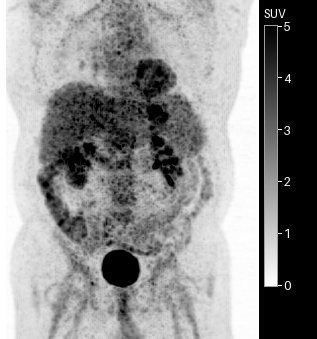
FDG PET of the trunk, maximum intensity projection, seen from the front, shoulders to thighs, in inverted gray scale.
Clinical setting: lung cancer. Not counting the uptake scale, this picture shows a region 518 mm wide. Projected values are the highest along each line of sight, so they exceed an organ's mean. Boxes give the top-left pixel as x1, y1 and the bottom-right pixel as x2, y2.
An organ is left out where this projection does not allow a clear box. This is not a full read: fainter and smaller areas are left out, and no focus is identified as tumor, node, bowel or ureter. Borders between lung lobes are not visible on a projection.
Organs that stand out:
Heart: x1=100 y1=52 x2=178 y2=104; peak above SUV 5, the top of the scale
Liver: x1=36 y1=80 x2=175 y2=171; projected value about SUV 3.6
Spleen: x1=144 y1=92 x2=207 y2=165; projected value about SUV 2.9
Left kidney: x1=146 y1=128 x2=186 y2=191; peak above SUV 5, the top of the scale
Right kidney: x1=60 y1=139 x2=101 y2=192; peak above SUV 5, the top of the scale
Urinary bladder: x1=100 y1=248 x2=140 y2=288; peak above SUV 5, the top of the scale
A focus of increased uptake lies over the liver, at x1=55 y1=146 x2=73 y2=165; peak above SUV 5, the top of the scale. There is a focus of increased uptake over the aorta (peak above SUV 5, the top of the scale), at x1=129 y1=139 x2=136 y2=149. There is a focus of increased uptake over the spine (peak above SUV 5, the top of the scale), at x1=115 y1=128 x2=129 y2=137.
Further increased uptake at x1=39 y1=170 x2=58 y2=189, x1=45 y1=188 x2=55 y2=203, x1=57 y1=218 x2=66 y2=227, x1=99 y1=155 x2=110 y2=162, x1=75 y1=215 x2=82 y2=221 and x1=121 y1=298 x2=126 y2=306 (highest among them: peak above SUV 5, the top of the scale) lies outside the named organs, though on this projection it may overlap them.